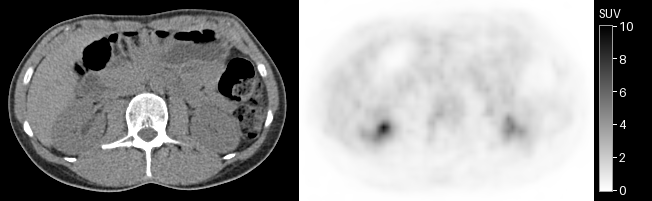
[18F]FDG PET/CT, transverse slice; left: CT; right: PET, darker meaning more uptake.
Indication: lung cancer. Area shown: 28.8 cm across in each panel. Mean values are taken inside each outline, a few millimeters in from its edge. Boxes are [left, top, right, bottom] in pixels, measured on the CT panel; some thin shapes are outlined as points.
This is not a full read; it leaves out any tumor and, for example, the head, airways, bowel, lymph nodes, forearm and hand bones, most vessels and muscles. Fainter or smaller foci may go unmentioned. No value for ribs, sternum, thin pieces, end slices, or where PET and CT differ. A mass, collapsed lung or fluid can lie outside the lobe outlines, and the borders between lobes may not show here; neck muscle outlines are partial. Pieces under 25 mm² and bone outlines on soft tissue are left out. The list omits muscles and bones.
The slice passes through the abdomen.
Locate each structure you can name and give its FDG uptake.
| Structure | Location | Uptake |
|---|---|---|
| left kidney | [191, 109, 238, 150] | SUVmean about 2.6 |
| right kidney | [54, 100, 88, 147] | SUVmean about 2.4 |
| liver | [28, 29, 107, 145] | SUVmean about 1.6 |
| pancreas | [111, 66, 131, 81] | - |
| stomach | [165, 28, 225, 61] | SUVmean about 1.1 |
| aorta | [149, 75, 164, 90] | - |
| inferior vena cava | [119, 80, 138, 93] | - |
Increased uptake in or close to the left kidney lies at [207, 117, 216, 133]; peak SUV 5.3 in this picture. On PET there is increased uptake at [74, 120, 92, 140], in or next to the right kidney (peak SUV 9.2 in this picture).